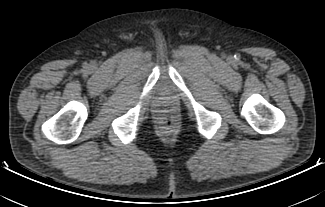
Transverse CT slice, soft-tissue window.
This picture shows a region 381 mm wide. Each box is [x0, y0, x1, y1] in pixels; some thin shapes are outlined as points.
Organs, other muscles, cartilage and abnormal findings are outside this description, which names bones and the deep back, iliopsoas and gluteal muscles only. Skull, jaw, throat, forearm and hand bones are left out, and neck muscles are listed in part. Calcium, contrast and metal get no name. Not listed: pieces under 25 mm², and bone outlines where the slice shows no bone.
The slice passes through the pelvis.
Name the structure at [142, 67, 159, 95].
Right pubis.
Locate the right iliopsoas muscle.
At [63, 81, 79, 99].
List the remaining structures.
Left gluteus maximus: [189, 140, 291, 179]
Left ischium and pubis: outline 169,66 178,73 197,103 219,115 219,126 211,137 208,138 199,131 194,109 170,77
Right femur: [42, 100, 87, 143]
Right ischium: [112, 105, 139, 143]
Right gluteus maximus: [45, 144, 154, 182]
Left iliopsoas muscle: [247, 74, 261, 93]
Left femur: [242, 93, 285, 133]